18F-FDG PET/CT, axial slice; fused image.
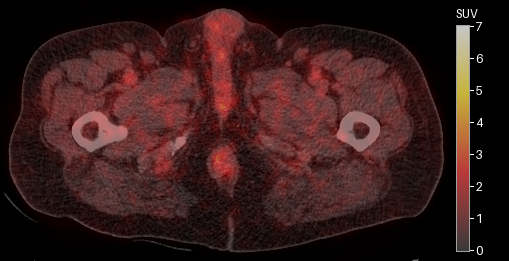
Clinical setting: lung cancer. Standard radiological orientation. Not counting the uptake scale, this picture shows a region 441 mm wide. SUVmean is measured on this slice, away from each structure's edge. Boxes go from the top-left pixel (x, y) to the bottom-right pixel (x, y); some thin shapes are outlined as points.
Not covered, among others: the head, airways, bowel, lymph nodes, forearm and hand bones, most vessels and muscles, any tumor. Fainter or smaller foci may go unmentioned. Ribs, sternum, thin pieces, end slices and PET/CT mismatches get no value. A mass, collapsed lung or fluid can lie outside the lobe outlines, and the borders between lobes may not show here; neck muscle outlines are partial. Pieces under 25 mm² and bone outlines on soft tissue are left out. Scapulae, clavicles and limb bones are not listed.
Level of the upper thighs, below the pelvic bones.
Left gluteus maximus (268, 162) to (383, 221): SUVmean 0.7. Right gluteus maximus (68, 164) to (192, 215): SUVmean 0.6. Right hip bone at (174, 138) to (184, 148).